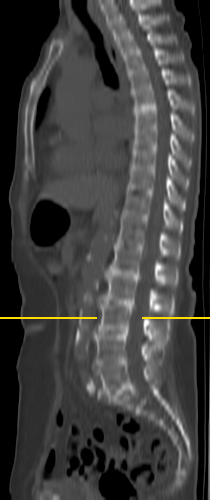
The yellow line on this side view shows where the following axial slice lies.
The line runs through the body of L3.
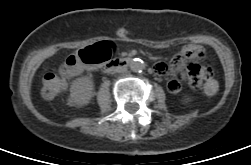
Axial CT, soft-tissue window.
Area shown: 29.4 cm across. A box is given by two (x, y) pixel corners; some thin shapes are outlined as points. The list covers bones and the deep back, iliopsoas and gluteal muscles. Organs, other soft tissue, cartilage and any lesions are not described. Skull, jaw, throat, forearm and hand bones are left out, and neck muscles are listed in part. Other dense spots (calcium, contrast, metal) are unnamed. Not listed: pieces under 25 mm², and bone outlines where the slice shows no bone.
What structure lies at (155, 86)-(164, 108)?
Left psoas muscle.
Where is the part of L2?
At (139, 117)-(145, 124).
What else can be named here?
Right psoas muscle: (97, 83)-(111, 111)
Left paraspinal muscles: (139, 118)-(179, 139)
L3: (100, 78)-(152, 123)
Right paraspinal muscles: (86, 123)-(129, 140)